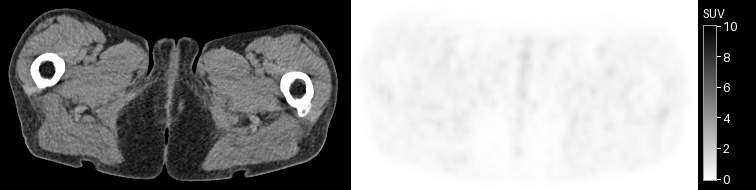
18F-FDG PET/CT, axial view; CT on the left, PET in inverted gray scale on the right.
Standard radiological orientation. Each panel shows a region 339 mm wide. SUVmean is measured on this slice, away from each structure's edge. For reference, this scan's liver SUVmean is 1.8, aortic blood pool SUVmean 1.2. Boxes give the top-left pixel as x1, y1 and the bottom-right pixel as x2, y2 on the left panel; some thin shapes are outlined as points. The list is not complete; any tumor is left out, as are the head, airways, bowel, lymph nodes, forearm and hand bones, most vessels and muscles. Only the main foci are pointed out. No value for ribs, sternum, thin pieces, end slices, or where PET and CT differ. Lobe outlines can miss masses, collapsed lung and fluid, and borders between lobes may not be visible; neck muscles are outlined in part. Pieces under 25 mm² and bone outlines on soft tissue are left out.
Upper thighs.
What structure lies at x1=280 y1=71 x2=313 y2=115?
Left femur, SUVmean 0.3.
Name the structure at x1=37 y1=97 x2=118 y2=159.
Right gluteus maximus, SUVmean 0.4.
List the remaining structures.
Left gluteus maximus: x1=209 y1=117 x2=302 y2=167; SUVmean 0.4
Right femur: x1=31 y1=53 x2=64 y2=88; SUVmean 0.3